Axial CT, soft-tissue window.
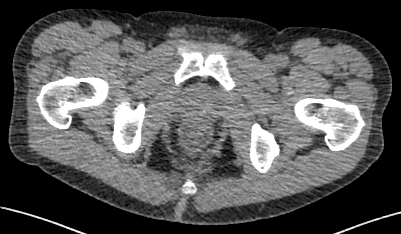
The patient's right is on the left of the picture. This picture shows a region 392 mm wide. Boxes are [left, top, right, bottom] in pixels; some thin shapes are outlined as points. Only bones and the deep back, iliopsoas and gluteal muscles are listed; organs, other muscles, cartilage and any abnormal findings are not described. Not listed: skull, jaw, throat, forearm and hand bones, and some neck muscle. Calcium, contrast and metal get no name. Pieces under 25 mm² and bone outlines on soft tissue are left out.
Pelvic level.
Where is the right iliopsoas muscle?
At [79, 42, 120, 69].
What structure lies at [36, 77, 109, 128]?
Right femur.
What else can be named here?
Left gluteus maximus: [201, 152, 357, 209]
Left iliopsoas muscle: [289, 65, 326, 90]
Right ischium: [113, 104, 145, 152]
Coccyx or lowest sacrum: [184, 179, 195, 192]
Right pubis: [175, 50, 202, 84]
Left ischium: [250, 124, 278, 172]
Left femur: [294, 98, 363, 150]
Right gluteus maximus: outline 35,125 55,133 75,131 113,158 155,173 168,184 169,197 160,203 141,200 80,167 44,154 32,141
Left pubis: [204, 53, 234, 90]